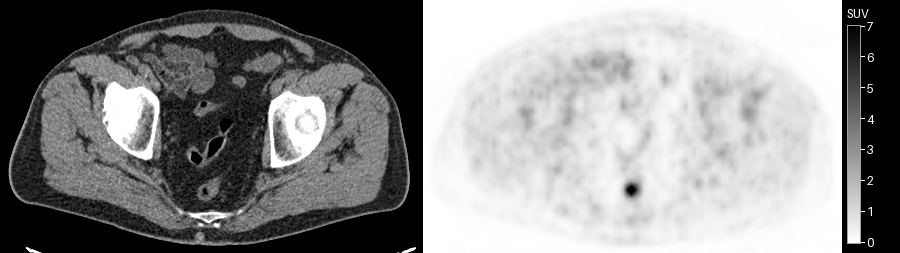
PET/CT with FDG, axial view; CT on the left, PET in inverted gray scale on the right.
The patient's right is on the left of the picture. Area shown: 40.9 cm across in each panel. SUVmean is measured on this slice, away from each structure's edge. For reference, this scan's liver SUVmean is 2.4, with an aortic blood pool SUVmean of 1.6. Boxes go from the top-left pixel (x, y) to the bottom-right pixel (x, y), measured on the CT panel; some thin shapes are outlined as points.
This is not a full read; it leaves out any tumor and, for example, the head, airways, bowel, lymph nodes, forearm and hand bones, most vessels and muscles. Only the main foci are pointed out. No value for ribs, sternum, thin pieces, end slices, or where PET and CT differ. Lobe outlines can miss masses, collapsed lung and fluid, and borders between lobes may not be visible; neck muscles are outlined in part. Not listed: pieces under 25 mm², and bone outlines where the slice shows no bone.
The slice passes through the pelvis.
| Structure | Location | Uptake |
|---|---|---|
| left external iliac or femoral artery | (285, 70) to (299, 81) | - |
| right external iliac or femoral artery | (139, 64) to (150, 77) | - |
| left external iliac or femoral vein | (271, 78) to (284, 94) | - |
| right external iliac or femoral vein | (149, 75) to (159, 89) | - |
| left gluteus maximus | (233, 173) to (378, 227) | SUVmean 0.7 |
| right gluteus maximus | (46, 155) to (179, 226) | SUVmean 0.7 |
| left gluteus medius | (325, 115) to (382, 174) | SUVmean 0.9 |
| right gluteus medius | (42, 96) to (88, 163) | SUVmean 1.0 |
| left gluteus minimus | outline (353, 102) (358, 102) (361, 114) (352, 134) (329, 155) (311, 163) (311, 156) (333, 134) (346, 107) | SUVmean 1.0 |
| right gluteus minimus | outline (77, 95) (84, 98) (91, 115) (115, 142) (115, 149) (92, 140) (79, 126) (74, 115) | SUVmean 1.1 |
| left iliopsoas | (289, 65) to (340, 94) | SUVmean 1.3 |
| right iliopsoas | (88, 58) to (145, 86) | SUVmean 1.1 |
| left ilium and acetabulum | (268, 91) to (324, 166) | SUVmean 1.2 |
| right ilium and acetabulum | (103, 82) to (159, 158) | SUVmean 1.3 |
| sacrum | (189, 212) to (228, 226) | - |
| left femur | (301, 116) to (312, 129) | - |
Further areas of uptake in the abdomen or pelvis: (202, 183) to (215, 196); peak above SUV 7, the top of the scale.